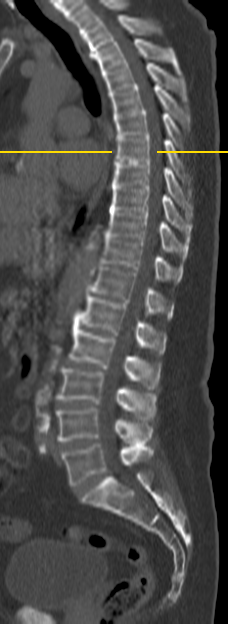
The yellow line on this side view shows where the following axial slice lies.
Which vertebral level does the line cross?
Level: T7.
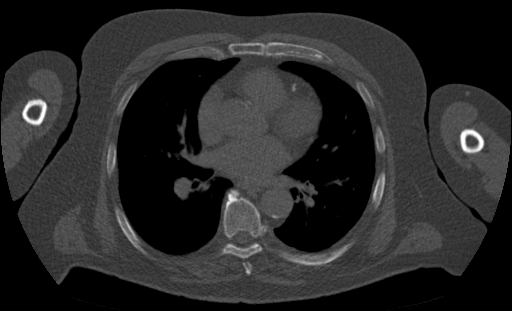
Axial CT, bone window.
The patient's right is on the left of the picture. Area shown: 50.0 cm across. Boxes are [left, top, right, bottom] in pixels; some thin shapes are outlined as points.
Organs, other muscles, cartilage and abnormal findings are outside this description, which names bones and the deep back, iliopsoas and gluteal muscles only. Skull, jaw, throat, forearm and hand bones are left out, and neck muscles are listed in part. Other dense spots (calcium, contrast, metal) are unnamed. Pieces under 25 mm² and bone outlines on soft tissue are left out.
Labeled structures:
Part of T6: [243, 261, 251, 274]
T7 vertebra: [223, 191, 262, 238] and [215, 244, 262, 257]
Left 4th rib: [322, 55, 331, 61]
Left 5th rib: [357, 84, 374, 107]
Left 6th rib: [375, 128, 384, 152]
Left 7th rib: [372, 173, 384, 209]
Left 8th rib: outline 346,245 344,251 325,263 300,263 279,254 281,251 297,256 330,255
Right 5th rib: [117, 84, 136, 114]
Right 6th rib: [107, 145, 116, 177]
Right 7th rib: outline 117,210 122,213 126,223 130,225 140,242 140,247 146,254 135,247 124,234 115,212
Sternum: [228, 42, 263, 54]
Left humerus: [459, 128, 484, 153]
Right humerus: [22, 99, 47, 125]
Left deep back muscles: [254, 256, 291, 275]
Right deep back muscles: [200, 256, 240, 277]